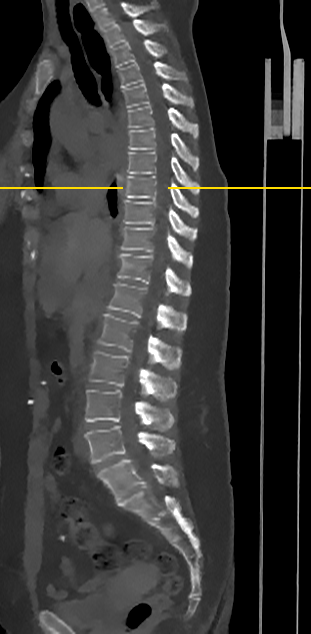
The yellow line on this side view shows where the following axial slice lies.
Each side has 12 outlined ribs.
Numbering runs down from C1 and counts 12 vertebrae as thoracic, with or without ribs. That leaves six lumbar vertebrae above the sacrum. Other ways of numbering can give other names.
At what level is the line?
The line runs through the body of T9.
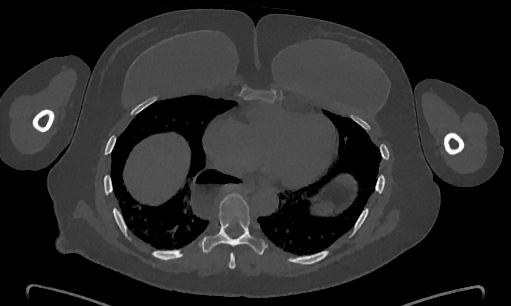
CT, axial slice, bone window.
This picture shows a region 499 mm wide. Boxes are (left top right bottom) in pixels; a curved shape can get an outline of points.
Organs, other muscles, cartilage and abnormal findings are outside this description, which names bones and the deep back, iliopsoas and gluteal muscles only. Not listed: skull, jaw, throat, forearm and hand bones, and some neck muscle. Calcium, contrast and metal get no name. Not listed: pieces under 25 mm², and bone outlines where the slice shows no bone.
Part of T8: (229 256 234 269). T9 vertebra at (218 194 249 229) and (202 233 263 253). Left 5th rib at (351 115 370 130). Left 6th rib: (380 145 388 159). Left 7th rib at (375 175 384 193). Left 8th rib at (349 209 367 238). Left 9th rib at (286 251 330 264). Right 5th rib: (131 97 156 114). Right 6th rib at (104 135 116 154). Right 7th rib: (104 175 111 194). Right 8th rib at (114 208 131 241). The right 9th rib is at (151 250 186 259). Sternum: (240 87 276 102). Left humerus: (444 131 464 155). The right humerus is at (32 108 54 132). The left deep back muscles are at (237 248 282 271). Right deep back muscles: (186 246 228 268).